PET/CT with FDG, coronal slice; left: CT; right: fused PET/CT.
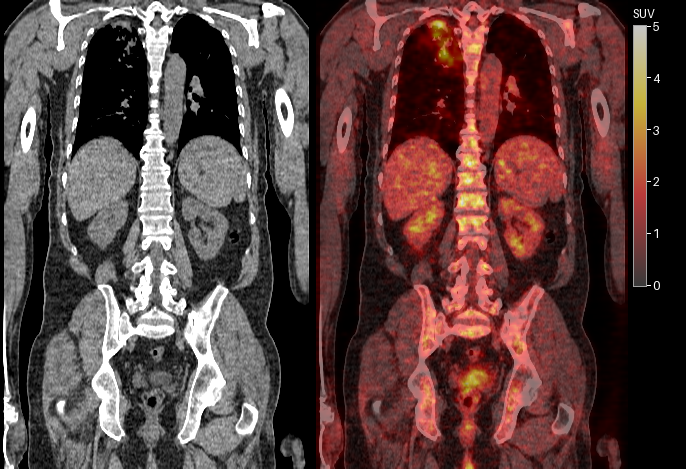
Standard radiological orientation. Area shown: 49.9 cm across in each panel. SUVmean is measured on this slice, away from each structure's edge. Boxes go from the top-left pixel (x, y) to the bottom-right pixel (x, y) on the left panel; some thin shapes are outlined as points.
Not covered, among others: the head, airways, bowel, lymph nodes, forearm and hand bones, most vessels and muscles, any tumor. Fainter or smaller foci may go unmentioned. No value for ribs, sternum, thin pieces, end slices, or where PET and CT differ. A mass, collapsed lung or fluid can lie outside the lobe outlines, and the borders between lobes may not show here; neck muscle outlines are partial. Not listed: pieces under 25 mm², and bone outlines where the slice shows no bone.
The plane lies in the back part of the trunk.
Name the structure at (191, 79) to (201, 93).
Pulmonary artery.
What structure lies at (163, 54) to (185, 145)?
Aorta, SUVmean 1.4.
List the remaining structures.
Left scapula: outline (216, 11) (227, 11) (238, 15) (241, 19) (256, 19) (256, 48) (250, 46) (249, 36) (242, 23) and (262, 2) to (283, 18); SUVmean 1.3
Right psoas: (124, 218) to (138, 264); SUVmean 0.9
Urinary bladder: (150, 373) to (169, 382); peak SUV 3.9 in this picture
Right gluteus maximus: (45, 332) to (72, 399) and (62, 441) to (82, 468) and (53, 424) to (61, 434); SUVmean 0.6
Left gluteus minimus: outline (214, 351) (217, 351) (217, 354) (220, 356) (223, 363) (227, 366) (229, 374) (225, 374) (221, 369) (218, 360) (214, 355)
Right upper lobe: (82, 26) to (145, 87); SUVmean 0.7 away from the focus
Left gluteus medius: (216, 296) to (263, 399); SUVmean 0.8
Sacrum: (118, 311) to (172, 344) and (185, 313) to (191, 339); SUVmean 2.1
Left humerus: (275, 88) to (293, 138); SUVmean 0.7
Left ilium, acetabulum and ischium: (178, 285) to (227, 444); SUVmean 1.5
Left kidney: (182, 197) to (227, 260); SUVmean 2.0
Left lower lobe: (177, 90) to (240, 155) and (185, 71) to (191, 91); SUVmean 0.7
Right scapula: outline (50, 0) (58, 0) (59, 10) (62, 15) (92, 11) (87, 12) (84, 16) (80, 14) (77, 20) (72, 18) (64, 24) (62, 30) (63, 48) (60, 52) (57, 50) (59, 24) (52, 14) (49, 5); SUVmean 1.1
Vertebrae (parts of 18 levels): (145, 2) to (167, 12) and (134, 6) to (153, 22) and (161, 8) to (176, 20) and (144, 23) to (167, 42) and (146, 45) to (165, 59) and (148, 60) to (162, 74) and (150, 75) to (159, 89) and (151, 90) to (156, 93) and (151, 105) to (156, 106) and (150, 114) to (156, 117) and (144, 120) to (160, 132) and (141, 135) to (162, 153) and (141, 154) to (168, 170) and (141, 171) to (168, 188) and (139, 191) to (171, 211) and (140, 216) to (172, 233) and (141, 236) to (170, 249) and (132, 257) to (151, 280) and (161, 261) to (175, 273) and (130, 276) to (151, 297) and (159, 278) to (175, 295) and (126, 293) to (140, 312) and (163, 295) to (184, 314) and (143, 308) to (170, 318); SUVmean 2.6
Left upper lobe: (171, 15) to (235, 97); SUVmean 0.4
Left femur: (235, 407) to (242, 434) and (214, 388) to (221, 400) and (254, 407) to (257, 425)
Spleen: (178, 137) to (245, 205); SUVmean 1.6
Left deep back muscles: (162, 0) to (175, 5)
Right ribs: (103, 8) to (134, 20) and (87, 28) to (93, 37) and (138, 28) to (143, 33) and (82, 41) to (86, 48) and (79, 56) to (83, 67) and (76, 77) to (81, 87) and (74, 96) to (79, 108) and (72, 118) to (76, 130) and (66, 144) to (70, 157) and (62, 173) to (65, 187) and (62, 214) to (64, 224) and (71, 246) to (75, 254)
Right femur: (57, 400) to (64, 414)
Liver: (65, 139) to (135, 220); SUVmean 1.8
Left psoas: (172, 219) to (190, 284); SUVmean 0.9
Right middle lobe: (82, 86) to (91, 91)
Right kidney: (87, 199) to (128, 247); SUVmean 2.2
Left gluteus maximus: (257, 381) to (265, 402) and (229, 456) to (240, 468); SUVmean 0.5
Left ribs: (175, 8) to (185, 14) and (200, 15) to (213, 23) and (169, 26) to (171, 33) and (222, 30) to (228, 38) and (230, 47) to (235, 55) and (233, 66) to (238, 76) and (236, 86) to (241, 97) and (238, 105) to (243, 117) and (239, 124) to (243, 136) and (243, 148) to (246, 158) and (247, 173) to (249, 185) and (251, 214) to (254, 222)
Right hip bone: (91, 283) to (123, 440); SUVmean 1.7
Right deep back muscles: (133, 0) to (149, 7)
Right lower lobe: (73, 73) to (147, 158); SUVmean 0.6
Right gluteus medius: (70, 289) to (102, 352); SUVmean 0.8
Right humerus: (21, 105) to (34, 151); SUVmean 0.9
A focus of increased uptake lies in the lower neck or upper chest, right of the midline, next to the right upper lobe, at (115, 21) to (128, 37); peak SUV 4.5 in this picture. There is a focus of increased uptake at the edge of the right upper lobe (peak SUV 3.9 in this picture), at (122, 39) to (136, 63).